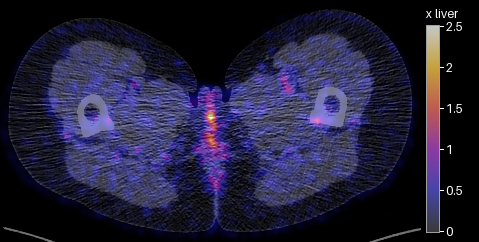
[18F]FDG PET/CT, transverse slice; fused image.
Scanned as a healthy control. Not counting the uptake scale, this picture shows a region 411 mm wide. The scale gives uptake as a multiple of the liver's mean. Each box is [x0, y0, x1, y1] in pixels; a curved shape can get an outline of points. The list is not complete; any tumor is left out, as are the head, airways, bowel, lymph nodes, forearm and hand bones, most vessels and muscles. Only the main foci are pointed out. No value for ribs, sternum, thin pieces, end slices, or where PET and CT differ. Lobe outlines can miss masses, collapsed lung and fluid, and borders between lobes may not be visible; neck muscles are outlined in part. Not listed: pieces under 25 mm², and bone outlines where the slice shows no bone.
Level of the upper thighs, below the pelvic bones.
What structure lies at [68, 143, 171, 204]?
Right gluteus maximus, mean uptake 0.2 times the liver's.
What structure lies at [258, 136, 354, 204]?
Left gluteus maximus, mean uptake 0.2 times the liver's.
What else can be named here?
Left femur: [309, 86, 346, 126]; mean uptake 0.4 times the liver's
Right femur: [77, 93, 114, 136]; mean uptake 0.3 times the liver's
A focus of increased uptake lies in the region below the hip bones, near the midline, at [208, 113, 212, 119]; peak above 2.5 times the liver's mean, the top of the scale.